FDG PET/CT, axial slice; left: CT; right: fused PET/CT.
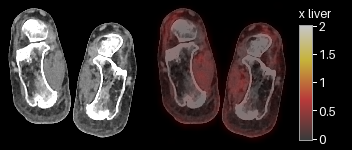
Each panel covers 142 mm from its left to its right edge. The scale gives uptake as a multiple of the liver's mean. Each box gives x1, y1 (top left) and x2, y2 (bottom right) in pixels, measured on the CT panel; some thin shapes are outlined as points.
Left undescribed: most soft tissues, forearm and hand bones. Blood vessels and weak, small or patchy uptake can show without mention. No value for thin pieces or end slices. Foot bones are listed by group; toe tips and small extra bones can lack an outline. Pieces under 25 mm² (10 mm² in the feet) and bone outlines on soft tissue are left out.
The slice passes through the ankles or feet.
The left tarsal bones are at x1=86 y1=34 x2=126 y2=119, about 0.1 x liver. Right tarsal bones x1=16 y1=18 x2=57 y2=108: about 0.1 x liver.